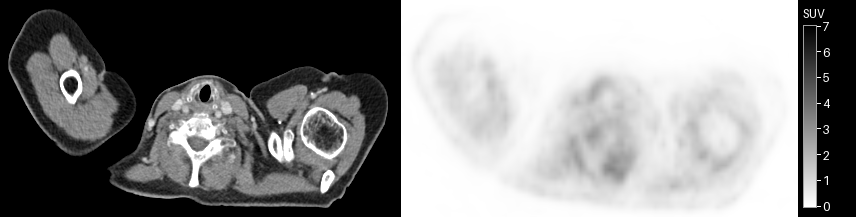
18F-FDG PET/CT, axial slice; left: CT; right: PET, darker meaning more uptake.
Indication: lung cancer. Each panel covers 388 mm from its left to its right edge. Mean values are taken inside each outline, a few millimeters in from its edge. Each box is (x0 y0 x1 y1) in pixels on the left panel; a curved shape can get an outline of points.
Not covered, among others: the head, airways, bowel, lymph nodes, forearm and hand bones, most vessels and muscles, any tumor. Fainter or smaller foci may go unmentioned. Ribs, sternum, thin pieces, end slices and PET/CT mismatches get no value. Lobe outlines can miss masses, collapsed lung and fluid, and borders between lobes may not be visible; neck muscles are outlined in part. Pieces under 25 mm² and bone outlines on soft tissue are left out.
Level of the thoracic inlet.
Outlined structures:
- Left deep back muscles: (202 159 229 186); SUVmean 2.6
- Right deep back muscles: (162 152 186 178); SUVmean 2.1
- Left clavicle: (269 133 284 161)
- Left humerus: (301 107 346 158); SUVmean 0.7
- Right humerus: (60 69 81 103); SUVmean 0.7
- Left scapula: (282 133 296 162) and (321 170 333 191)
- Vertebrae (parts of two levels): (179 118 215 137) and (170 132 177 141) and outline 173,133 183,136 193,152 203,152 213,141 222,138 232,139 235,144 224,146 205,158 198,165 197,184 190,186 192,158 184,145 173,138; SUVmean 1.9